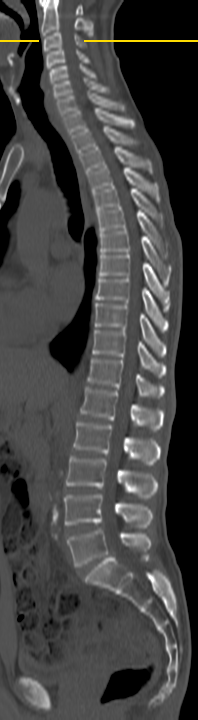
Sagittal CT along the spine; the yellow line, broken over the vertebra, marks the level of the next picture.
The slice is at C3.
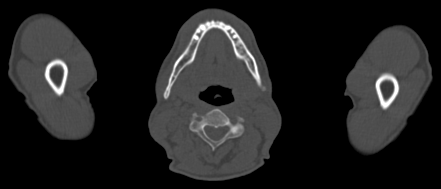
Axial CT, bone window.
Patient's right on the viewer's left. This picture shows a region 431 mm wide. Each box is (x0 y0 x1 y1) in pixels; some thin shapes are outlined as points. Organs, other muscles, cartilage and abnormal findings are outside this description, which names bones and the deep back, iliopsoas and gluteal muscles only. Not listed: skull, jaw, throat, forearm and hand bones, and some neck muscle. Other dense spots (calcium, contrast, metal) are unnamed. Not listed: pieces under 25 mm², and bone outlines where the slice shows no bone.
[{"structure": "C3", "location": "(189 108 243 149)"}, {"structure": "left humerus", "location": "(375 72 398 109)"}, {"structure": "right humerus", "location": "(44 57 67 96)"}]